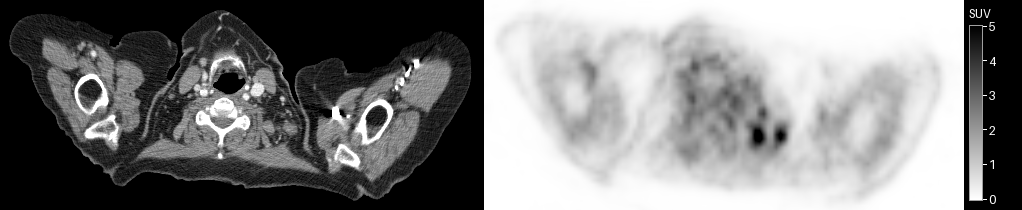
18F-FDG PET/CT, axial view; left: CT; right: PET, darker meaning more uptake.
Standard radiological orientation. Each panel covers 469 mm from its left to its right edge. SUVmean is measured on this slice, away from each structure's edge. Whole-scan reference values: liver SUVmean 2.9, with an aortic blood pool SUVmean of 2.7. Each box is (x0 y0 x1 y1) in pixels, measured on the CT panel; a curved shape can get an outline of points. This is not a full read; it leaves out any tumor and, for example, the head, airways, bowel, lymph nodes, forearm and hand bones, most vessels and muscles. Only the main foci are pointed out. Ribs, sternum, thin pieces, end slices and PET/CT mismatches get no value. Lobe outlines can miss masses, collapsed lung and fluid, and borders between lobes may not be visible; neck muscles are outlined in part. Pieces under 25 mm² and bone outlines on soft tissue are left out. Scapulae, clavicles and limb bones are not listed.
The slice passes through the middle of the neck.
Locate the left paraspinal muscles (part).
At (229 135 242 148).
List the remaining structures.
Cervical vertebrae (parts of two levels): (214 98 233 111) and outline 198,112 205,113 208,120 218,129 227,129 235,119 245,115 248,118 248,128 234,126 224,133 222,145 218,145 220,135 210,124 197,123 195,116
A focus of increased uptake lies in the middle of the neck, far left of the midline, at (269 127 279 144); peak above the display maximum of SUV 5. There is a focus of increased uptake in the middle of the neck, far left of the midline (peak above the display maximum of SUV 5), at (292 129 300 141).